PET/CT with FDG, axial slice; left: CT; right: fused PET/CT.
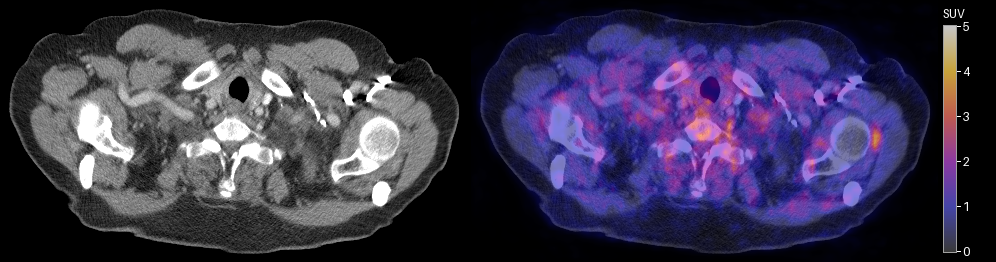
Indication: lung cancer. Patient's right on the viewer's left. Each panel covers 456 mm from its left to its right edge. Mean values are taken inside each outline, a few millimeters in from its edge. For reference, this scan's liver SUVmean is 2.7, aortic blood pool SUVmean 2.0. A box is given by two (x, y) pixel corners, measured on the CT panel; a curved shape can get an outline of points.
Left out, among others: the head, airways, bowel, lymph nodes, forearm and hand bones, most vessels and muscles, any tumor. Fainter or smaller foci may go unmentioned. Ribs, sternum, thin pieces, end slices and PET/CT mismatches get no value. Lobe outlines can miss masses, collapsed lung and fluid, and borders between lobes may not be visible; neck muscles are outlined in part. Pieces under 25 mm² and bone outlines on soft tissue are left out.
Level of the thoracic inlet.
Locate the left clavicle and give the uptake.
At (261, 69)-(292, 96); SUVmean 1.6.
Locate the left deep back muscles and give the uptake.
At (235, 162)-(264, 196); SUVmean 1.5.
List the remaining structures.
Right clavicle: (182, 61)-(218, 89); SUVmean 1.9
Vertebrae (parts of two levels): (214, 118)-(250, 139) and (257, 134)-(264, 139) and (188, 140)-(219, 158) and (240, 143)-(271, 164) and (209, 146)-(217, 151) and (220, 149)-(251, 190); SUVmean 2.3
Right deep back muscles: (186, 157)-(217, 188); SUVmean 1.6
Right humerus: (76, 100)-(103, 122)
Left rib: (273, 150)-(282, 158)
Left scapula: (331, 148)-(380, 183) and (372, 181)-(390, 205); SUVmean 1.1
Left humerus: (358, 116)-(399, 164); SUVmean 0.5
Right scapula: (76, 114)-(132, 187); SUVmean 1.1
Right thyroid lobe: (210, 86)-(222, 103)
Left thyroid lobe: (249, 89)-(262, 109)